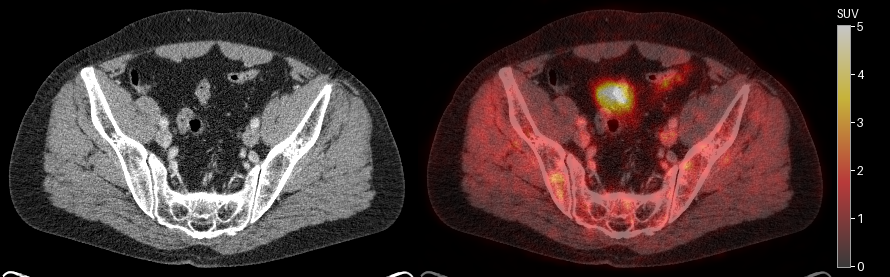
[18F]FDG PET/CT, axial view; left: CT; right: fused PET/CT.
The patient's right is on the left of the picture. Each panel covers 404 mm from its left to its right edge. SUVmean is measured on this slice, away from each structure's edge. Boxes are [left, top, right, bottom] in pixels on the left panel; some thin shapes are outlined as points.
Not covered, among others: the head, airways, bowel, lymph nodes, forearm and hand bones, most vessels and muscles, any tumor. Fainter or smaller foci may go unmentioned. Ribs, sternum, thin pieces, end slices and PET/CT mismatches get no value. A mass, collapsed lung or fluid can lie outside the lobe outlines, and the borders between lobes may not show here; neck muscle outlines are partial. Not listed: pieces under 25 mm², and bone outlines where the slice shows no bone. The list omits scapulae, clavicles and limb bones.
The slice passes through the pelvis.
Left iliac artery: [251, 117, 259, 127]. Right iliac artery at [160, 119, 168, 127]. Left iliac vein at [243, 128, 257, 147]. Right iliac vein at [155, 128, 171, 145]. Right deep back muscles: [171, 229, 188, 239]. Left gluteus maximus [245, 175, 370, 245]: SUVmean about 0.7. Right gluteus maximus, [46, 157, 161, 244], SUVmean about 0.8. Left gluteus medius, [292, 103, 368, 187], SUVmean about 1.0. The right gluteus medius is at outline 63,92 70,97 77,130 95,151 120,169 122,176 119,179 108,178 88,165 57,158 49,150 52,105, SUVmean about 1.3. The left gluteus minimus is at outline 335,94 344,95 350,102 338,133 321,153 308,161 300,161 325,128 329,102, SUVmean about 1.2. The right gluteus minimus is at outline 77,83 84,89 88,116 110,146 111,153 98,148 75,119 72,89, SUVmean about 1.5. Left iliopsoas [260, 79, 322, 144]: SUVmean about 0.8. The right iliopsoas is at [101, 80, 157, 141], SUVmean about 0.8. Left hip bone, outline 326,83 333,85 318,138 294,163 270,207 251,221 262,163 271,149 287,139 300,124, SUVmean about 1.5. Right hip bone outline 83,68 93,68 94,78 117,127 147,152 145,162 150,171 153,194 153,205 148,213 132,196 117,152 92,122 91,103 80,74: SUVmean about 1.6. Sacrum [149, 157, 259, 238]: SUVmean about 1.4.
There is increased uptake at [180, 85, 210, 103] (peak over SUV 5, where the scale ends).